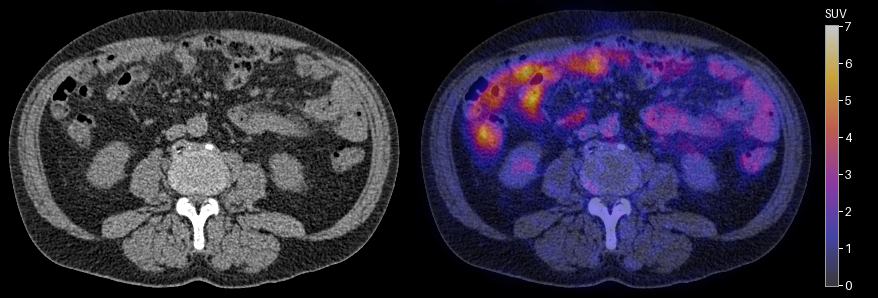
18F-FDG PET/CT, axial slice; CT on the left, PET fused with CT on the right.
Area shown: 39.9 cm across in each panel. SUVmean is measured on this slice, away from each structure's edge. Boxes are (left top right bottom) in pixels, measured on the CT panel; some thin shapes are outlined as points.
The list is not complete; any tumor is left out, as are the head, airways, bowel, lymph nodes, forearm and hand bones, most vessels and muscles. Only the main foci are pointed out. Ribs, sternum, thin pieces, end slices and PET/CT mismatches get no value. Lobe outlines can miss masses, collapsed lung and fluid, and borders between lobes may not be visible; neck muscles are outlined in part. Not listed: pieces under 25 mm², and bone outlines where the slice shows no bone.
Abdominal level.
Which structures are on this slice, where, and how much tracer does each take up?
Outlined structures:
- Left kidney: (271 154 302 190)
- Right kidney: (88 141 128 185)
- Aorta: (186 115 207 136); SUVmean 2.0
- Inferior vena cava: (166 124 185 139); SUVmean 1.6
- Left deep back muscles: (208 215 275 267); SUVmean 0.7
- Right deep back muscles: (126 217 190 267); SUVmean 0.6
- Left psoas: (229 154 264 203); SUVmean 0.9
- Right psoas: (129 151 164 200); SUVmean 0.9
- Vertebrae (parts of two levels): (176 198 187 213) and (209 198 219 213) and outline 186,203 192,206 197,215 206,204 210,204 215,212 209,214 202,223 204,244 201,248 194,245 193,221 180,213; SUVmean 1.4
There is increased uptake outside the named organs at (100 64 138 81), (111 85 128 112), (65 126 81 144), (163 57 187 72) and (71 85 86 105) (highest among them: peak SUV 6.4 in this picture).